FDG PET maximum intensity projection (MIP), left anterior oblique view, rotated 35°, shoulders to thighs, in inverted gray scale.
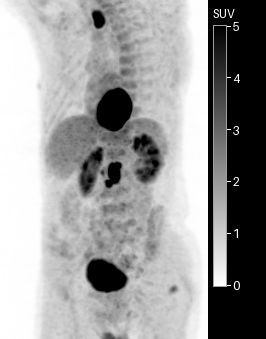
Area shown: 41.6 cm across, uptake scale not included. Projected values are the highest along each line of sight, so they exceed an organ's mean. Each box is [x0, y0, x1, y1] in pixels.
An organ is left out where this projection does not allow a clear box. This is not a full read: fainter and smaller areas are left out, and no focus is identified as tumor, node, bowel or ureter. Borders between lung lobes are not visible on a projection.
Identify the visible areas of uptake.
Organs that stand out:
- Heart: [79, 73, 132, 134]; peak above SUV 5, the top of the scale
- Liver: [45, 114, 113, 180]; projected value about SUV 2.4
- Left kidney: [126, 128, 165, 185]; peak above SUV 5, the top of the scale
- Right kidney: [74, 145, 107, 201]; peak above SUV 5, the top of the scale
- Urinary bladder: [84, 257, 129, 297]; peak above SUV 5, the top of the scale
There is a focus of increased uptake in the right lung field (peak above SUV 5, the top of the scale), at [91, 9, 106, 29].
Further areas of uptake project over the abdomen or pelvis at [104, 161, 122, 188]; peak above SUV 5, the top of the scale.